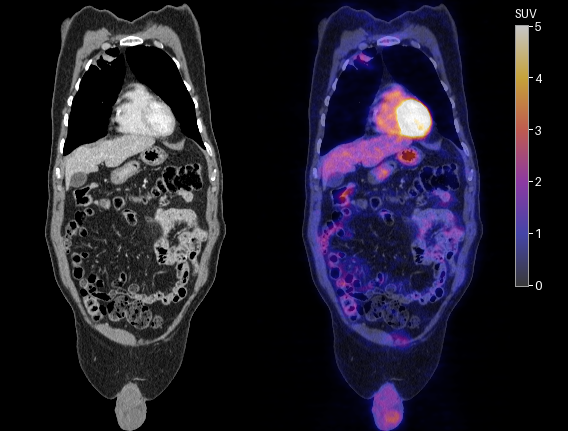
[18F]FDG PET/CT, coronal view; left: CT; right: fused PET/CT.
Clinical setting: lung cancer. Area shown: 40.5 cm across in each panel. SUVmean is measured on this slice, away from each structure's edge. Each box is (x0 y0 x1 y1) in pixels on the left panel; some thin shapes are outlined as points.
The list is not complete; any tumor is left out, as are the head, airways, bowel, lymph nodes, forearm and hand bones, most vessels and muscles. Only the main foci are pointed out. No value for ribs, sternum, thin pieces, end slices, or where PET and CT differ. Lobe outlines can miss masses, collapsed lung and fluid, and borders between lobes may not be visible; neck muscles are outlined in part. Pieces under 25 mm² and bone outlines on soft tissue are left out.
The plane lies in the front part of the trunk.
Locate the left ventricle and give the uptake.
At (151 104 170 131); above SUV 5, the top of the scale.
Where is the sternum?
At (120 35 141 45).
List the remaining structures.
Right upper lobe: (74 48 125 98); SUVmean 0.3
Liver: (65 134 154 187); SUVmean 2.0
Gallbladder: (70 172 85 186); SUVmean 1.1
Right ribs: (86 59 92 69) and (76 78 79 90) and (68 96 72 105) and (64 114 67 125) and (60 139 63 152) and (57 168 58 172)
Left ribs: (172 58 178 68) and (184 81 189 90) and (192 98 197 107) and (197 119 200 132) and (204 142 211 155)
Myocardium: (143 99 175 135); above SUV 5, the top of the scale
Right ventricle: (115 84 156 135); SUVmean 2.8
Left upper lobe: outline 135,46 156,48 167,55 174,63 179,78 193,104 193,116 195,117 202,146 195,139 182,132 180,121 176,118 171,106 135,75 126,58 126,50; SUVmean 0.2
Right middle lobe: (63 94 115 154); SUVmean 0.3
Stomach: (110 146 165 182); SUVmean 2.2